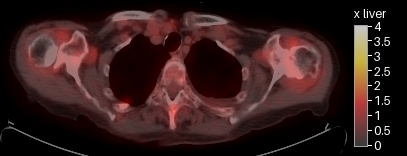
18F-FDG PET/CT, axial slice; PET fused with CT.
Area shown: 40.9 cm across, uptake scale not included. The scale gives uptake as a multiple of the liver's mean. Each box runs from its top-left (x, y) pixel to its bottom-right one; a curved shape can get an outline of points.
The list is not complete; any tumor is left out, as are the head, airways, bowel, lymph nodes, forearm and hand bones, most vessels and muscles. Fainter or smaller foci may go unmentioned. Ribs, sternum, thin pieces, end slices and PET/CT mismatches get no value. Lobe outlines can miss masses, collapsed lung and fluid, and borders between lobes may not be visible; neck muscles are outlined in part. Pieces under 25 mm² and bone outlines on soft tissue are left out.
The slice passes through the thoracic inlet.
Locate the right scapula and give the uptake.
Outline (76, 31) (84, 37) (86, 43) (86, 53) (78, 68) (80, 81) (114, 115) (113, 118) (81, 93) (71, 74) (62, 67) (54, 67) (59, 46) (70, 41); mean uptake 0.7 times the liver's.
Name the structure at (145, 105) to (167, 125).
Right deep back muscles, mean uptake 0.5 times the liver's.
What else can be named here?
Left clavicle: (200, 16) to (225, 24)
Vertebrae (parts of three levels): (168, 58) to (181, 65) and (161, 66) to (184, 84) and outline (162, 89) (171, 101) (182, 90) (193, 102) (192, 106) (180, 105) (176, 109) (173, 128) (170, 127) (168, 104) (164, 101) (152, 103); mean uptake 0.9 times the liver's
Left upper lobe: (185, 39) to (240, 98); mean uptake 0.2 times the liver's
Left ribs: (217, 41) to (233, 54) and (241, 68) to (247, 79) and outline (187, 86) (207, 106) (229, 109) (228, 113) (220, 117) (200, 105) (184, 90) and (236, 93) to (244, 101)
Right humerus: (28, 33) to (58, 66); mean uptake 0.3 times the liver's
Left scapula: outline (274, 35) (278, 35) (279, 45) (288, 51) (287, 66) (293, 75) (277, 79) (260, 103) (232, 122) (232, 114) (237, 115) (258, 101) (268, 88) (273, 70) (264, 49); mean uptake 0.7 times the liver's
Left humerus: (288, 45) to (319, 77); mean uptake 0.5 times the liver's
Right clavicle: (113, 11) to (150, 20)
Right ribs: (115, 39) to (129, 51) and (104, 65) to (109, 75) and (105, 89) to (112, 97) and (119, 104) to (128, 110)
Left deep back muscles: (176, 106) to (196, 124); mean uptake 0.5 times the liver's
Right upper lobe: (110, 35) to (168, 105); mean uptake 0.2 times the liver's